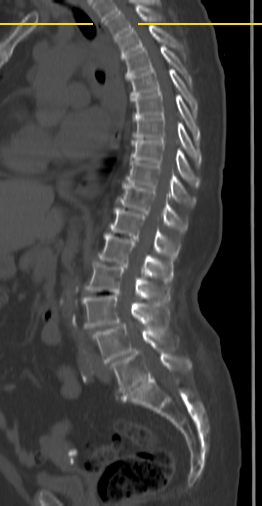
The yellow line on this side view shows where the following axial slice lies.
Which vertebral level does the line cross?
The line runs through the body of T3.
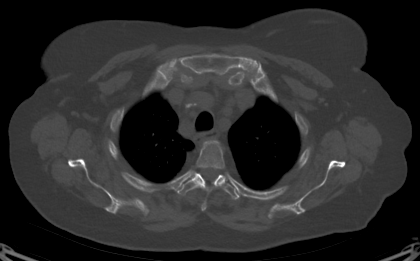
Transverse CT slice, bone window.
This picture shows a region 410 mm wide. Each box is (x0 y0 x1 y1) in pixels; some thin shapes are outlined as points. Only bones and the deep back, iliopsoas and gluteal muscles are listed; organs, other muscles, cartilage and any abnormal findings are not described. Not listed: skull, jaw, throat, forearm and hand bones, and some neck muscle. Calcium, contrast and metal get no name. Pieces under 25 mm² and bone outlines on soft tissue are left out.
On this slice:
T3 vertebra: (197 141 223 167) and (201 201 205 209)
Part of T4: (178 173 204 194) and (213 175 238 198)
Left 1st rib: (252 69 277 103)
Left 2nd rib: (295 115 307 135)
Left 3rd rib: (298 149 309 167)
Left 4th rib: outline 226,173 250,190 269,192 284,187 285,189 273,197 263,199 242,195 227,179
Right 1st rib: (143 65 169 97)
Right 2nd rib: (110 110 123 132)
Right 3rd rib: (109 142 117 158)
Right 4th rib: outline 191,169 190,176 176,190 161,188 149,192 134,186 123,176 126,173 157,185 173,181
Sternum: (181 54 239 74)
Left clavicle: (228 71 244 84)
Right clavicle: (179 72 192 83)
Left scapula: outline 332,160 343,161 344,162 344,165 341,167 335,166 331,168 327,173 326,178 324,182 320,186 310,191 310,192 302,200 301,202 301,205 304,209 302,212 296,213 293,211 291,211 287,209 278,209 277,210 275,210 272,213 271,213 271,209 275,204 290,204 291,203 293,203 302,197 306,193 320,184 324,179 326,172 327,171 328,165 330,161
Right scapula: outline 78,158 84,160 88,176 93,182 118,198 138,198 146,210 132,204 123,205 115,212 107,210 109,196 89,180 83,168 69,165 70,159
Left deep back muscles: (210 190 236 210)
Right deep back muscles: (172 190 202 211)